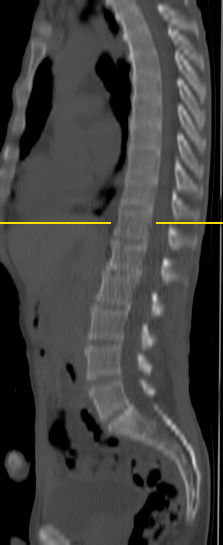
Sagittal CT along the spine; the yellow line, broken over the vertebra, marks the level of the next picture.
The line crosses the T12 vertebral body.
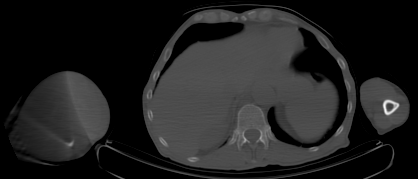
Axial CT, bone window.
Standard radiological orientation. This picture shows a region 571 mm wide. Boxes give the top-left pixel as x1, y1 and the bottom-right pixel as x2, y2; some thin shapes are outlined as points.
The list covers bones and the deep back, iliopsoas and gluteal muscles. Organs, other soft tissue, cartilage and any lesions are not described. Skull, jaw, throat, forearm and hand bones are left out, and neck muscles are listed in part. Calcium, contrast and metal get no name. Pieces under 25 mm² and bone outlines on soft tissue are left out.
Structures:
T12 vertebra: x1=237 y1=104 x2=267 y2=149
Left 6th rib: x1=319 y1=38 x2=328 y2=48
Left 7th rib: x1=337 y1=59 x2=344 y2=69
Left 8th rib: x1=345 y1=80 x2=349 y2=91
Left 9th rib: x1=348 y1=102 x2=351 y2=111
Left 10th rib: x1=335 y1=126 x2=343 y2=135
Left 11th rib: x1=309 y1=147 x2=318 y2=151
Left 12th rib: x1=267 y1=127 x2=274 y2=139
Right 6th rib: x1=165 y1=49 x2=170 y2=60
Right 7th rib: x1=153 y1=71 x2=158 y2=80
Right 8th rib: x1=147 y1=89 x2=151 y2=98
Right 9th rib: x1=148 y1=110 x2=152 y2=120
Right 10th rib: x1=159 y1=137 x2=167 y2=146
Right 11th rib: x1=187 y1=157 x2=198 y2=161
Right 12th rib: x1=228 y1=133 x2=236 y2=144
Left humerus: x1=383 y1=99 x2=398 y2=115
Left deep back muscles: x1=259 y1=145 x2=302 y2=162
Right deep back muscles: x1=207 y1=148 x2=250 y2=165